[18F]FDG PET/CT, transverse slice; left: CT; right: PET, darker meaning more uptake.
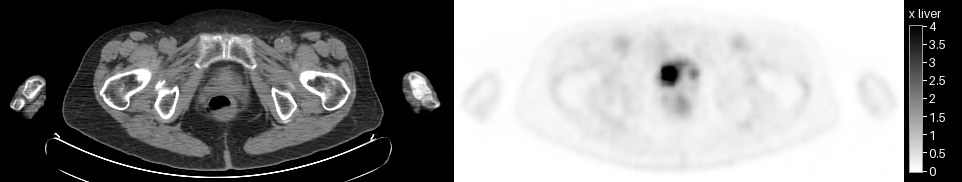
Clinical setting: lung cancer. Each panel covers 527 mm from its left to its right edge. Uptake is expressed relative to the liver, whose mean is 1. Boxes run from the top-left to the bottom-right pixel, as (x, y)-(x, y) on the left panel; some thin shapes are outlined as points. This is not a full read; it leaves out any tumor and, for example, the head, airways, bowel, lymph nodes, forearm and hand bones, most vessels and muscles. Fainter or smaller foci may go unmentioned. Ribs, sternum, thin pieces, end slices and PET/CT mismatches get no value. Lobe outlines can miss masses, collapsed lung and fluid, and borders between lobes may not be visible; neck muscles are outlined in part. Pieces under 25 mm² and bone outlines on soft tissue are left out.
Pelvic level.
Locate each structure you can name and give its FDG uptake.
The left femoral artery is at (286, 39)-(289, 45). Right femoral artery: (160, 39)-(167, 47). Left femoral vein: (275, 40)-(283, 47). The left gluteus maximus is at (246, 113)-(342, 154), about 0.3 x liver. The right gluteus maximus is at (114, 112)-(207, 155), about 0.4 x liver. The left iliopsoas muscle is at (297, 45)-(319, 65), about 0.4 x liver. The right iliopsoas muscle is at (131, 44)-(156, 61), about 0.4 x liver. The left ischium is at (272, 88)-(296, 121), about 0.3 x liver. The left pubis is at (227, 37)-(255, 68), about 0.4 x liver. Right pubis (195, 35)-(225, 67): about 0.7 x liver. The right ischium is at (155, 86)-(178, 119), about 0.4 x liver. Left femur (299, 69)-(349, 110): about 0.1 x liver. Right femur, (100, 67)-(152, 109), about 0.2 x liver.
Further areas of uptake in the abdomen or pelvis: (206, 62)-(230, 86); peak above the display maximum of 4 x liver.